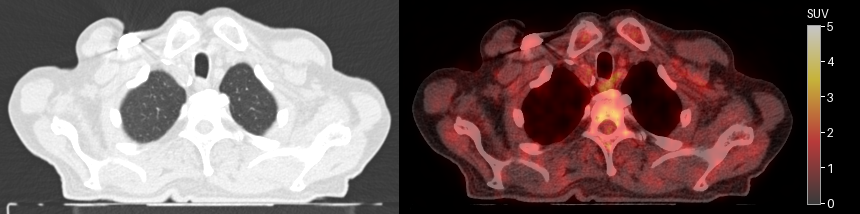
FDG PET/CT, axial view (lung window); left: CT; right: fused PET/CT.
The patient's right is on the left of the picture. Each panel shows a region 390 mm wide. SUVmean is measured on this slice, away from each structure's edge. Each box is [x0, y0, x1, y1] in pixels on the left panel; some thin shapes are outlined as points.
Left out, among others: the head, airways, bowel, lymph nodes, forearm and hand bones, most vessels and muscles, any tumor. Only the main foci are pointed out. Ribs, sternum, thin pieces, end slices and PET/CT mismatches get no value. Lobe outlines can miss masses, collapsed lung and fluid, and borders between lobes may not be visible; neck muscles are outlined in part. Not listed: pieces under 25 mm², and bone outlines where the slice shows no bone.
The slice passes through the thoracic inlet.
Upper lobe of the left lung, [220, 62, 276, 135], mean SUV 0.4. Upper lobe of the right lung, [120, 70, 185, 143], mean SUV 0.6. The left lobe of the thyroid is at [207, 42, 219, 53]. The right lobe of the thyroid is at [184, 48, 195, 62]. Left paraspinal muscles, [212, 141, 239, 169], mean SUV 1.0. Right paraspinal muscles, [167, 141, 199, 169], mean SUV 1.0. Left clavicle [215, 19, 247, 50]: mean SUV 1.6. Right clavicle [164, 22, 197, 57]: mean SUV 1.5. Left scapula, outline 339,120 349,130 348,142 329,146 302,177 303,187 292,189 303,164 294,157 288,160 282,151 309,145 325,127, mean SUV 1.1. Right scapula, outline 55,117 74,127 78,145 86,155 102,165 106,164 109,155 118,156 140,169 143,177 115,160 109,164 110,168 98,171 97,188 87,186 85,183 91,176 89,168 69,138 53,131 51,125, mean SUV 1.0. Vertebrae (parts of two levels), [190, 90, 216, 100] and outline 209,102 219,104 220,124 224,130 236,133 237,140 223,136 209,147 208,164 213,170 207,175 200,148 180,133 189,123 189,108, mean SUV 2.3. Right ribs: [127, 67, 148, 87] and [181, 107, 186, 118] and [110, 110, 120, 126] and [118, 144, 139, 153]. The left ribs are at [255, 65, 273, 89] and [278, 110, 286, 126] and [222, 110, 231, 121] and [247, 133, 277, 149].